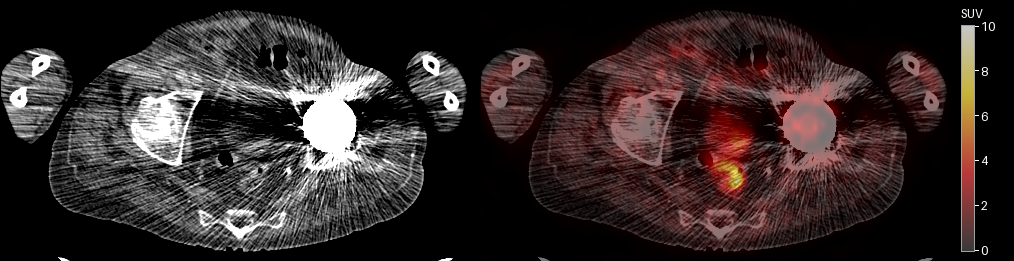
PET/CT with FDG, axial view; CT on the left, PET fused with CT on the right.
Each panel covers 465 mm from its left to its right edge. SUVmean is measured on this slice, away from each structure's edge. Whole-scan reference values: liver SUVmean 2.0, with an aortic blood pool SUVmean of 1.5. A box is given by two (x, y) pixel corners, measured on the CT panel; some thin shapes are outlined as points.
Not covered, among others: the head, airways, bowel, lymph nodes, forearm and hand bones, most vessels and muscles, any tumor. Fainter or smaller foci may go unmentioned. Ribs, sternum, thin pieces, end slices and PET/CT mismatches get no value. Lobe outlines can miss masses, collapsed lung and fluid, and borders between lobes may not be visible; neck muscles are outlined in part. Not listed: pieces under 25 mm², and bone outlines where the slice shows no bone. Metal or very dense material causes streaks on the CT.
Pelvic level.
The left external iliac or femoral artery is at (303, 83)-(311, 93). Right external iliac or femoral artery: (175, 71)-(185, 80). Right external iliac or femoral vein: (183, 75)-(191, 87). Left gluteus maximus, (288, 183)-(387, 228), SUVmean 0.6. Right gluteus maximus (87, 172)-(197, 230): SUVmean 0.7. The left gluteus medius is at (369, 157)-(394, 176). Right gluteus medius (74, 114)-(117, 168): SUVmean 0.8. Right gluteus minimus (107, 109)-(142, 156): SUVmean 1.0. Right iliopsoas, (131, 68)-(170, 87), SUVmean 1.1. Left hip bone, (286, 83)-(359, 171), SUVmean 1.4. The right ilium and acetabulum are at (132, 88)-(205, 165), SUVmean 1.0. Sacrum, (198, 209)-(285, 237), SUVmean 1.2. Left femur, (302, 98)-(355, 146), SUVmean 1.2. Right femur: (150, 117)-(160, 122).
Further areas of uptake in the abdomen or pelvis: (232, 158)-(263, 189) and (250, 131)-(265, 152); highest among them: peak SUV 8.9 in this picture.